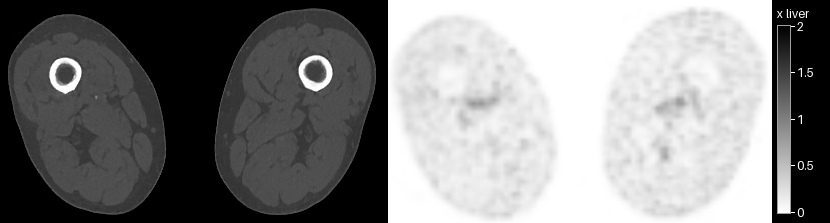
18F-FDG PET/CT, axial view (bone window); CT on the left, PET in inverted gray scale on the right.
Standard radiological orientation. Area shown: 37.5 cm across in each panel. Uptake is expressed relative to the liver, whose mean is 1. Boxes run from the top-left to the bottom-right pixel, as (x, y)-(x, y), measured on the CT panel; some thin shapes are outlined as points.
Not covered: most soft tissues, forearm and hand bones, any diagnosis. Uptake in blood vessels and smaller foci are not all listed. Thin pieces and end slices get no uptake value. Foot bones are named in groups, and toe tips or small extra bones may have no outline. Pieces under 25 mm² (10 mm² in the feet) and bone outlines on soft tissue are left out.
Thigh level.
Anatomy and uptake:
- Left femur: (299, 53)-(333, 91); mean uptake 0.1 times the liver's
- Right femur: (48, 56)-(81, 94); mean uptake 0.1 times the liver's